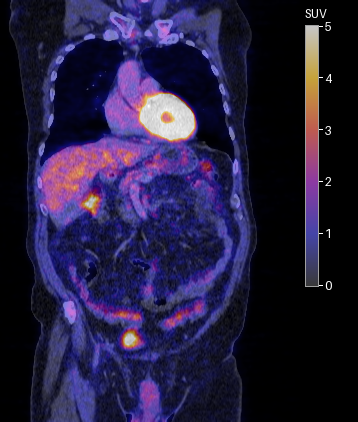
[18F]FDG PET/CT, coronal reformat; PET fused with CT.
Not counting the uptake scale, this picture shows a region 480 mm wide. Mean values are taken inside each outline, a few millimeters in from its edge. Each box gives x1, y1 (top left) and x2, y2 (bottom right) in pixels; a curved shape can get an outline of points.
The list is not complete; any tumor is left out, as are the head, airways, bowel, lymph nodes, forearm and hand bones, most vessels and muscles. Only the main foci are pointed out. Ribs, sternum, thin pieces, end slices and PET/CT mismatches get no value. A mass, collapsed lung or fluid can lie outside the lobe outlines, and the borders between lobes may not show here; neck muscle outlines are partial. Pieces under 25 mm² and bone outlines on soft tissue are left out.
The plane lies in the middle of the trunk.
The urinary bladder is at x1=123 y1=336 x2=142 y2=350, peak above SUV 5, the top of the scale. The liver is at x1=42 y1=139 x2=156 y2=228, SUVmean 2.2. Left lower lobe at x1=208 y1=143 x2=233 y2=158. Right lower lobe at outline 87,133 92,135 101,133 101,136 95,142 70,143 61,149 56,149 41,164 45,146 55,146 69,141 77,135 86,135. Right middle lobe x1=46 y1=84 x2=108 y2=145: SUVmean 0.3, well below the liver. The left upper lobe is at x1=141 y1=45 x2=229 y2=143, SUVmean 0.3, well below the liver. Right upper lobe, x1=55 y1=39 x2=121 y2=89, SUVmean 0.3, well below the liver. Pancreas, outline 145,165 156,167 160,173 159,175 149,175 148,173 139,175 133,180 125,194 120,192 119,184 122,178 127,173 131,173 and x1=117 y1=197 x2=134 y2=220, SUVmean 1.4, below the liver. Stomach x1=153 y1=146 x2=198 y2=175: SUVmean 1.3, below the liver. The myocardium is at x1=141 y1=96 x2=197 y2=143, above SUV 5, the top of the scale. The right atrium is at x1=102 y1=86 x2=134 y2=136, SUVmean 1.5, below the liver. The left ventricle is at x1=157 y1=103 x2=191 y2=138, above SUV 5, the top of the scale. Right ventricle x1=133 y1=111 x2=144 y2=134: SUVmean 2.3, similar to the liver. The aorta is at x1=117 y1=62 x2=142 y2=108, SUVmean 1.6, below the liver. The right external iliac or femoral artery is at x1=94 y1=349 x2=97 y2=365. The portal and splenic vein is at x1=133 y1=174 x2=151 y2=185 and x1=109 y1=161 x2=114 y2=166. Main pulmonary artery, x1=141 y1=77 x2=158 y2=100, SUVmean 1.9, similar to the liver. Right iliopsoas x1=72 y1=321 x2=84 y2=352: SUVmean 0.9. Right ilium, x1=63 y1=300 x2=74 y2=322, SUVmean 1.7. Left clavicle x1=155 y1=19 x2=171 y2=38: SUVmean 1.6. The right clavicle is at x1=110 y1=11 x2=134 y2=38, SUVmean 1.3. Sternum at x1=145 y1=30 x2=150 y2=35. Right ribs: x1=103 y1=30 x2=117 y2=40 and x1=84 y1=34 x2=94 y2=38 and x1=65 y1=45 x2=73 y2=50 and x1=56 y1=56 x2=62 y2=63 and x1=51 y1=71 x2=56 y2=80 and x1=51 y1=90 x2=53 y2=100 and x1=48 y1=114 x2=52 y2=127 and x1=39 y1=144 x2=43 y2=155 and x1=37 y1=178 x2=40 y2=187 and x1=40 y1=204 x2=47 y2=213. Left ribs: x1=169 y1=34 x2=177 y2=42 and x1=179 y1=34 x2=182 y2=37 and x1=185 y1=41 x2=193 y2=46 and x1=202 y1=51 x2=206 y2=57 and x1=211 y1=66 x2=217 y2=74 and x1=218 y1=84 x2=223 y2=95 and x1=223 y1=103 x2=227 y2=113 and x1=229 y1=128 x2=233 y2=140 and x1=234 y1=161 x2=236 y2=173 and x1=234 y1=195 x2=238 y2=202.
There is also increased uptake at x1=84 y1=195 x2=97 y2=207 (peak above SUV 5, the top of the scale).